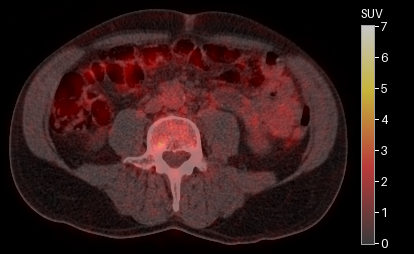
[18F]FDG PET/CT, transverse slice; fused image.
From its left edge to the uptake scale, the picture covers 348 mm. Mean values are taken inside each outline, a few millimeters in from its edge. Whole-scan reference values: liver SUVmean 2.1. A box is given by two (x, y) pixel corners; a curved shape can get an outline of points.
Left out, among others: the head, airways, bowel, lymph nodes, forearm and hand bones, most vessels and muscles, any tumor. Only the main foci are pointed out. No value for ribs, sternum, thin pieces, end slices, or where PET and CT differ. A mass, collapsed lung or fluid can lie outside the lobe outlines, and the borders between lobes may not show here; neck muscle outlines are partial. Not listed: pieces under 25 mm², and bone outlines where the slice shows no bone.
Abdomen.
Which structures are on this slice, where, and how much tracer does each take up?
Outlined structures:
- Aorta: (161, 85)-(185, 109); SUVmean 1.7, below the liver
- Inferior vena cava: (146, 97)-(162, 112)
- Left deep back muscles: (183, 171)-(242, 224); SUVmean 0.5
- Right deep back muscles: (108, 171)-(168, 221); SUVmean 0.6
- Left psoas: (201, 110)-(237, 158); SUVmean 0.6
- Right psoas: (109, 110)-(145, 153); SUVmean 0.5
- Vertebra: outline (169, 116) (184, 117) (193, 122) (199, 133) (200, 158) (205, 162) (204, 169) (194, 166) (190, 173) (183, 173) (180, 177) (177, 210) (172, 207) (174, 196) (167, 173) (158, 172) (154, 166) (143, 169) (125, 161) (126, 157) (139, 157) (146, 152) (149, 128) (157, 120); SUVmean 2.0